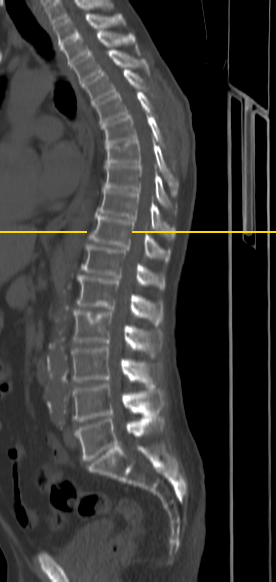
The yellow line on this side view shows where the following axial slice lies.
The slice is at T11.
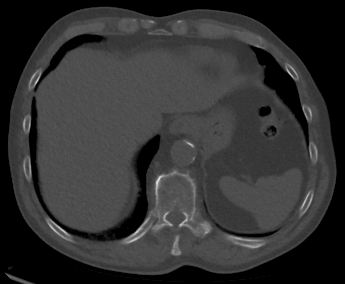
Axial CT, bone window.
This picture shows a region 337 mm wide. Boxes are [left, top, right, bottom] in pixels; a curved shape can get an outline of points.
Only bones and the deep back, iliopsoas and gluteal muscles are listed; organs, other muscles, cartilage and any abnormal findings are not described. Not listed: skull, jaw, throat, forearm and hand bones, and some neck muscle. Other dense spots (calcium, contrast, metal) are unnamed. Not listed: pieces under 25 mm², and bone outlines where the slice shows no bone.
[{"structure": "part of T10", "location": "[172, 235, 179, 255]"}, {"structure": "T11 vertebra", "location": "[153, 171, 205, 236]"}, {"structure": "left 6th rib", "location": "[256, 38, 265, 48]"}, {"structure": "left 7th rib", "location": "[286, 64, 298, 80]"}, {"structure": "left 8th rib", "location": "[303, 106, 311, 121]"}, {"structure": "left 9th rib", "location": "[309, 143, 317, 163]"}, {"structure": "left 10th rib", "location": "[299, 191, 312, 216]"}, {"structure": "left 11th rib", "location": "[225, 235, 266, 248] and [199, 221, 210, 232]"}, {"structure": "right 7th rib", "location": "[28, 70, 40, 90]"}, {"structure": "right 8th rib", "location": "[23, 115, 30, 134]"}, {"structure": "right 9th rib", "location": "[23, 157, 31, 181]"}, {"structure": "right 10th rib", "location": "[46, 218, 74, 242]"}, {"structure": "right 11th rib", "location": "outline 153,211 155,218 148,230 128,243 120,243 134,233"}, {"structure": "left deep back muscles", "location": "[181, 234, 237, 261]"}, {"structure": "right deep back muscles", "location": "[119, 234, 170, 261]"}]